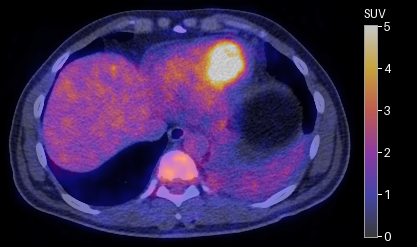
18F-FDG PET/CT, axial view; fused image.
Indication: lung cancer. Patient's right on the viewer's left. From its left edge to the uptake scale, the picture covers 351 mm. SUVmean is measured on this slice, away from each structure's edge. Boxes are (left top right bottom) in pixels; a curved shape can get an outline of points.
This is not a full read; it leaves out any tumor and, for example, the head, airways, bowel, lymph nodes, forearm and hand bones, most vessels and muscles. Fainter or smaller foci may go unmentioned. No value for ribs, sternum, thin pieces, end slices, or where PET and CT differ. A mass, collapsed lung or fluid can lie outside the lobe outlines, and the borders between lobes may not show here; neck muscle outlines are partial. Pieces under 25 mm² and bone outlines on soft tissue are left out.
Level of the lung bases and upper abdomen.
| Structure | Location | Uptake |
|---|---|---|
| liver | (43 54 150 172) | SUVmean 2.1 |
| left lower lobe | outline 295,71 300,72 313,99 316,109 313,117 305,117 303,105 292,86 277,78 283,72 | - |
| right lower lobe | (47 134 165 205) | SUVmean 0.5 |
| right middle lobe | (69 39 102 59) and (115 32 131 39) | - |
| left upper lobe | (266 45 297 75) | - |
| myocardium | (188 39 254 115) | SUVmean 2.5 |
| left ventricle | (212 46 247 88) | above SUV 5, the top of the scale |
| right ventricle | (151 37 223 99) | SUVmean 2.4 |
| aorta | (183 132 208 156) | SUVmean 1.7 |
| inferior vena cava | (138 117 167 141) | SUVmean 1.6 |
| left deep back muscles | (183 199 233 222) | SUVmean 0.8 |
| right deep back muscles | (124 200 173 224) | SUVmean 0.9 |
| vertebra | (158 151 197 179) and (156 190 198 206) | - |
| right ribs | (52 54 66 71) and (34 96 43 118) and (37 143 46 167) and (143 180 156 196) and (63 196 99 213) | - |
| left ribs | (294 57 307 75) and (314 92 324 111) and (309 136 317 158) and (251 186 293 207) | - |